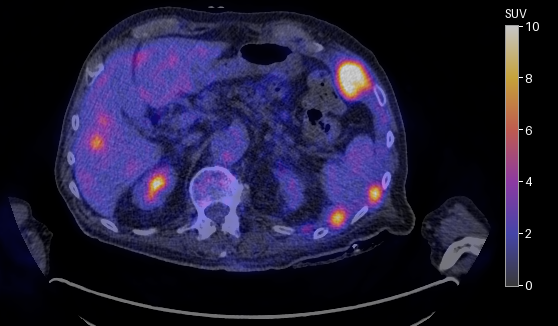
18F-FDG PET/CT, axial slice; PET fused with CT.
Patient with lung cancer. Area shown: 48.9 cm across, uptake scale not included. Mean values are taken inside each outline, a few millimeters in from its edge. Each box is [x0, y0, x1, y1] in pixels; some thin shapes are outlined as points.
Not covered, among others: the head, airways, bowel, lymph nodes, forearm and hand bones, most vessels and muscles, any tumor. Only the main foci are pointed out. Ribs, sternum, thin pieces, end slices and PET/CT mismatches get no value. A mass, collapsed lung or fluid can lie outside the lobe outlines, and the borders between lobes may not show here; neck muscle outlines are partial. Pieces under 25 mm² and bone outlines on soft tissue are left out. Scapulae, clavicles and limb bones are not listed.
Abdominal level.
Structures:
- Left adrenal gland: [273, 138, 296, 155]
- Right adrenal gland: [174, 144, 182, 151]
- Gallbladder: [126, 118, 144, 128]
- Left kidney: [279, 170, 304, 209]
- Right kidney: [131, 166, 178, 209]; SUVmean 4.3
- Liver: [76, 38, 229, 215]; SUVmean 2.3 outside the foci
- Pancreas: outline 233,86 246,86 259,92 270,106 273,123 281,124 281,132 262,122 250,102 222,89 and [196, 87, 219, 109]; SUVmean 1.3
- Spleen: [319, 135, 376, 214]; SUVmean 2.2
- Stomach: [182, 41, 301, 92]; SUVmean 0.9
- Aorta: [210, 127, 249, 162]; SUVmean 2.1
- Inferior vena cava: [182, 132, 201, 145]
- Portal and splenic vein: [171, 113, 195, 128] and [230, 101, 250, 114]
- Left deep back muscles: [231, 226, 292, 257]; SUVmean 0.8
- Right deep back muscles: [162, 233, 216, 255]; SUVmean 0.8
- Vertebrae (parts of two levels): [177, 167, 242, 239] and [223, 221, 232, 232] and [205, 226, 213, 237]; SUVmean 2.3
- Right ribs: [86, 64, 102, 83] and [73, 115, 78, 129] and [68, 152, 73, 163] and [70, 181, 78, 197] and [100, 220, 116, 231] and [133, 229, 155, 234]
- Left ribs: [374, 84, 384, 105] and [387, 130, 393, 146] and [382, 172, 390, 188] and [353, 206, 367, 222] and [273, 226, 293, 234] and [314, 227, 327, 237]
Increased uptake in or close to the right kidney lies at [146, 172, 166, 200]; peak above SUV 10, the top of the scale.
A focus of increased uptake lies in the liver, at [89, 131, 104, 151]; peak SUV 7.3 in this picture. Focal uptake in the liver, at [99, 115, 108, 127]: peak SUV 4.9 in this picture.
There is increased uptake at [336, 60, 372, 99], [329, 208, 347, 227] and [368, 184, 383, 203] (highest among them: peak above SUV 10, the top of the scale).